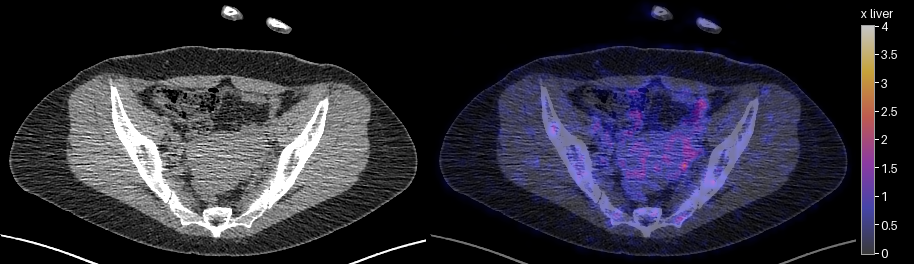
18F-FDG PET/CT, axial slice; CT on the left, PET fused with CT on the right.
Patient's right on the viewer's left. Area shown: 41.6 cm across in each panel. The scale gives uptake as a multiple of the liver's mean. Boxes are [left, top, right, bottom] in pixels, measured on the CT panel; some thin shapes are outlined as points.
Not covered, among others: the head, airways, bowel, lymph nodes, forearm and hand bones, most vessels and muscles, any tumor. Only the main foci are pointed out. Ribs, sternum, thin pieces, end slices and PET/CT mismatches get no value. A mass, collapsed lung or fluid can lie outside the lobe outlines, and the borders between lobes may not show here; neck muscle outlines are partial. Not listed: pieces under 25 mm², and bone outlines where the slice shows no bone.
Pelvic level.
Left iliac artery at [269, 115, 276, 122]. The right iliac artery is at [162, 115, 168, 124]. Left iliac vein: [266, 126, 275, 139]. Right iliac vein: [166, 125, 173, 134]. The left gluteus maximus is at outline 360,157 361,170 347,187 281,221 259,227 259,220 266,212, about 0.1 x liver. Right gluteus maximus, outline 72,154 164,203 175,215 179,227 169,227 86,182 72,167, about 0.2 x liver. Left gluteus medius, [305, 94, 365, 179], about 0.2 x liver. Right gluteus medius, outline 85,86 93,91 94,124 99,136 136,172 134,179 72,153 69,142 71,98, about 0.2 x liver. The left gluteus minimus is at [314, 97, 344, 156], about 0.2 x liver. Right gluteus minimus, [95, 85, 125, 156], about 0.3 x liver. Left iliopsoas muscle [272, 86, 324, 142]: about 0.4 x liver. Right iliopsoas muscle [119, 82, 165, 139]: about 0.4 x liver. Left iliac bone, outline 325,98 327,111 318,144 308,155 293,184 269,207 269,186 276,177 283,149 299,136 317,105, about 0.6 x liver. The right iliac bone is at outline 111,86 116,88 131,124 156,146 161,160 161,176 170,191 167,201 146,184 115,131, about 0.7 x liver. Sacrum outline 265,189 268,207 251,222 250,227 232,225 220,231 219,236 195,222 183,225 169,205 173,191 182,206 200,217 205,209 230,208 230,216 235,219 244,214: about 0.8 x liver.